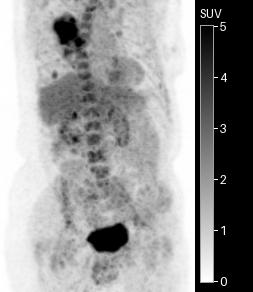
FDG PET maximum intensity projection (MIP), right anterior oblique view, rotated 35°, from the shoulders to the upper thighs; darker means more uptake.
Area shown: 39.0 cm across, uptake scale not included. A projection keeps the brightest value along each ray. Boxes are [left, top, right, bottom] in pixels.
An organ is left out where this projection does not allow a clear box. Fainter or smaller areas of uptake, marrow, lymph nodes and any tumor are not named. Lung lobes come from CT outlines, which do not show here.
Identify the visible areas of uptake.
Left thyroid lobe, [104, 0, 115, 10], projected value about SUV 2.2. Liver [37, 71, 144, 135]: projected value about SUV 2.7. Left kidney, [101, 102, 136, 156], peak SUV 4.0 in this picture. The right kidney is at [54, 104, 90, 156], peak SUV 4.9 in this picture. The urinary bladder is at [84, 222, 130, 253], peak above SUV 5, the top of the scale.
Increased uptake in the chest, right of the midline covers [51, 15, 86, 57] (peak above SUV 5, the top of the scale).